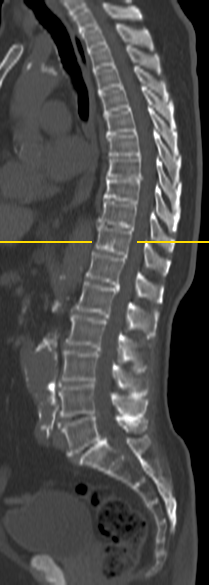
Sagittal CT along the spine; the yellow line, broken over the vertebra, marks the level of the next picture.
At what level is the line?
Level: T11.
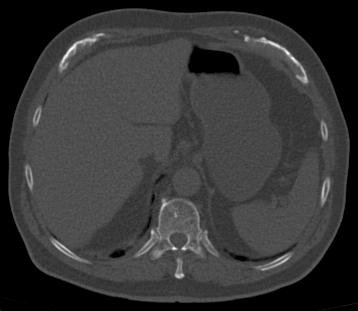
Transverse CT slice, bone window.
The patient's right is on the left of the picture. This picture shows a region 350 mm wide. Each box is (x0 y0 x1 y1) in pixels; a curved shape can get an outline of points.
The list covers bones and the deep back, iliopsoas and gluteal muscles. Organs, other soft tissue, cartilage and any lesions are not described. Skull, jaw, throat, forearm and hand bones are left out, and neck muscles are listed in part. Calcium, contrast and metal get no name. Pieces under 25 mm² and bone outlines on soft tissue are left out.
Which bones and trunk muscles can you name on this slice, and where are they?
The part of T10 is at (174 258 183 277). The T11 vertebra is at (150 198 206 258). Left 7th rib: (296 67 306 81). Left 8th rib: (321 119 327 138). Left 9th rib at (322 176 329 205). Left 10th rib at (256 252 294 269). Left 11th rib: (200 232 218 255). The right 7th rib is at (59 61 66 69). Right 8th rib at (33 106 41 125). Right 9th rib: (25 162 32 189). Right 10th rib at (50 236 87 262). Right 11th rib at (134 230 157 257). Left deep back muscles: (184 256 243 282). The right deep back muscles are at (111 256 173 278).